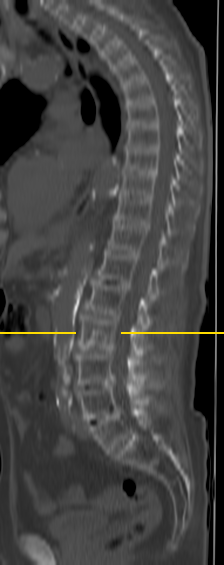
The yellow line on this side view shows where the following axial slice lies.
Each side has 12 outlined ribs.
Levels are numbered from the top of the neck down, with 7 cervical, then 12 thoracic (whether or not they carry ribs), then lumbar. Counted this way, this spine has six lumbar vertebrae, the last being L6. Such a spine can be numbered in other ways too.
The slice is at L3.
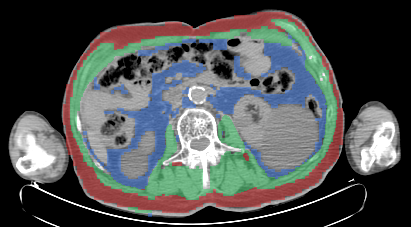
CT, axial slice, soft-tissue window, with three tissues tinted.
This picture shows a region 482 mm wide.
Body composition at L3:
Blue: visceral fat, 109 cm²
Red: subcutaneous fat, 111 cm²
Green: skeletal muscle, 141 cm²